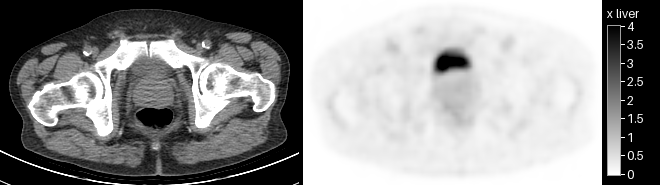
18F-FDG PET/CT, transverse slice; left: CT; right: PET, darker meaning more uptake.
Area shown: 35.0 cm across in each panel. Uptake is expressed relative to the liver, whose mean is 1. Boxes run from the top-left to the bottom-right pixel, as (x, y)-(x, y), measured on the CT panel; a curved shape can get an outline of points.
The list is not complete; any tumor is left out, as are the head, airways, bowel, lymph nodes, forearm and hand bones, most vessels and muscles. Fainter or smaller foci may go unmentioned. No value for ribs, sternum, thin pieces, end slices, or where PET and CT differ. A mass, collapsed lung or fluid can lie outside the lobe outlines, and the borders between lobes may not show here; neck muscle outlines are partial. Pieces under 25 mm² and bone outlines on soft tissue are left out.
The slice passes through the pelvis.
Anatomy and uptake:
- Urinary bladder: (131, 57)-(168, 78); peak over 4 x liver, where the scale ends
- Left femoral artery: (202, 40)-(211, 48)
- Right femoral artery: (83, 46)-(90, 54)
- Left femoral vein: (196, 43)-(203, 51)
- Right femoral vein: (91, 47)-(98, 54)
- Left gluteus maximus: (173, 117)-(267, 162); mean uptake 0.2 times the liver's
- Right gluteus maximus: (39, 131)-(140, 165); mean uptake 0.3 times the liver's
- Left iliopsoas: (217, 44)-(242, 66); mean uptake 0.3 times the liver's
- Right iliopsoas: (56, 53)-(81, 73); mean uptake 0.4 times the liver's
- Left acetabulum, ischium and pubic bone: outline (170, 40) (180, 51) (206, 60) (207, 65) (199, 73) (197, 80) (208, 94) (226, 101) (202, 128) (195, 123) (196, 107) (190, 70) (186, 66) (173, 67) (150, 55) (152, 43); mean uptake 0.4 times the liver's
- Right acetabulum, ischium and pubic bone: outline (124, 40) (144, 43) (146, 53) (137, 56) (124, 69) (111, 74) (109, 86) (112, 128) (101, 136) (86, 115) (87, 109) (101, 96) (104, 86) (93, 66) (113, 55); mean uptake 0.5 times the liver's
- Left femur: (200, 63)-(274, 111); mean uptake 0.2 times the liver's
- Right femur: (28, 72)-(102, 125); mean uptake 0.3 times the liver's